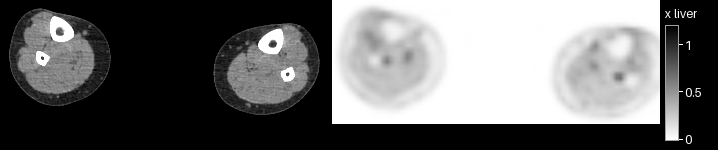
FDG PET/CT, transverse slice; left: CT; right: PET, darker meaning more uptake.
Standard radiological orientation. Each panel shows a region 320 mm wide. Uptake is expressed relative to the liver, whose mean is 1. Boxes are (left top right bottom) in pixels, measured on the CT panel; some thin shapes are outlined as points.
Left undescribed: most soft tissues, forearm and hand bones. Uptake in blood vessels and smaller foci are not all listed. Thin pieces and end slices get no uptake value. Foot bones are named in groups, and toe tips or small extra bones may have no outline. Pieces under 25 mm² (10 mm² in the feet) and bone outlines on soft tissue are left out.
The slice passes through the lower legs.
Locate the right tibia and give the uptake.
At (49 16 73 42); about 0.1 x liver.
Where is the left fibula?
At (281 67 294 81).
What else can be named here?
Right fibula: (36 51 48 65)
Left tibia: (258 28 283 54); about 0.3 x liver